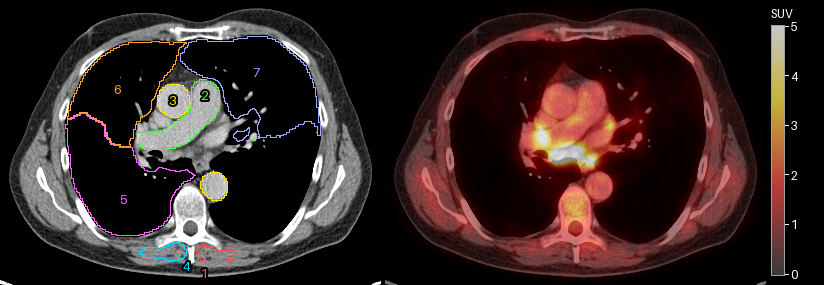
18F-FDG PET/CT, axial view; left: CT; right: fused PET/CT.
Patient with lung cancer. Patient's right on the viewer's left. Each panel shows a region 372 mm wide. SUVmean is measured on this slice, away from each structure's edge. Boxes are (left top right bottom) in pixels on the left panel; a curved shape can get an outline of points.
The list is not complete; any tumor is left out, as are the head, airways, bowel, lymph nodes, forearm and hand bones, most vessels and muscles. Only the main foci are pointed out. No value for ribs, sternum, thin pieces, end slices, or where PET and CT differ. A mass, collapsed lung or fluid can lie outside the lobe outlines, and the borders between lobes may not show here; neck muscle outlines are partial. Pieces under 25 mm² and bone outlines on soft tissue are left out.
Thoracic level.
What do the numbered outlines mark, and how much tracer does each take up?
1: left deep back muscles, SUVmean 1.2
2: pulmonary artery, SUVmean 2.0 away from the focus
3: aorta, SUVmean 1.8
4: right deep back muscles, SUVmean 1.0
5: right lower lobe, SUVmean 0.2
6: right upper lobe, SUVmean 0.4
7: left upper lobe, SUVmean 0.4
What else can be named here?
Left lower lobe: (210 122 318 241); SUVmean 0.2
Left scapula: (306 166 344 216)
Right scapula: outline 39,168 43,172 56,203 64,210 76,214 80,221 73,219 55,205 51,195 40,185 37,179
Sternum: (176 27 222 39)
Vertebrae (parts of two levels): (156 187 221 248) and (188 246 193 261); SUVmean 2.5
Right ribs: (80 52 101 74) and (59 99 69 120) and (62 149 69 171) and (77 199 106 240) and (169 218 173 225)
Left ribs: (284 42 309 63) and (319 102 326 128) and (313 156 321 181) and (274 209 303 245)
A focus of increased uptake lies in the chest, near the midline, next to the pulmonary artery, at (162 143 212 167); peak above SUV 5, the top of the scale. Focal uptake at the edge of the pulmonary artery, at (151 122 163 146): peak above SUV 5, the top of the scale.